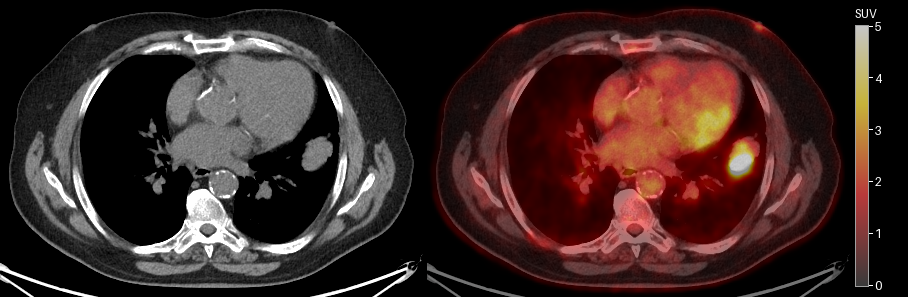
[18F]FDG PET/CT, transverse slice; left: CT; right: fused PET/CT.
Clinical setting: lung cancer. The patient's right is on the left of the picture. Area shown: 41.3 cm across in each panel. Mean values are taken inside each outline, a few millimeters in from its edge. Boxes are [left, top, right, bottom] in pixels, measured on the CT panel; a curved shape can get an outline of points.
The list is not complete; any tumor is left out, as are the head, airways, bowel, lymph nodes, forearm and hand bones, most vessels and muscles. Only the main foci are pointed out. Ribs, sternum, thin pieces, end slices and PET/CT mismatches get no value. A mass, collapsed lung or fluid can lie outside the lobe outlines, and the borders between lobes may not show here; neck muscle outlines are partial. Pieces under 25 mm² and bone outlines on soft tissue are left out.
Chest.
Anatomy and uptake:
Left lower lobe: [233, 160, 332, 243]; SUVmean 1.1
Right lower lobe: [82, 149, 192, 245] and [158, 155, 166, 159]; SUVmean 0.8
Right middle lobe: [81, 56, 192, 155]; SUVmean 0.8
Left upper lobe: outline 318,75 337,116 334,177 330,180 320,172 289,166 268,169 256,163 259,156 283,149 294,141 312,120 321,99; SUVmean 0.9 away from the focus
Myocardium: outline 285,62 300,66 308,74 312,84 310,108 292,135 275,145 262,146 253,141 249,131 271,132 290,120 301,101 299,77 285,70 270,74 242,110 235,93 258,71; SUVmean 2.3
Left atrium: [180, 126, 245, 164]; SUVmean 2.3
Right atrium: [165, 76, 197, 122]; SUVmean 2.1
Left ventricle: [233, 71, 301, 132]; SUVmean 2.5
Right ventricle: [195, 55, 271, 92]; SUVmean 1.8
Aorta: [196, 93, 224, 120] and [208, 170, 238, 195]; SUVmean 2.3
Left deep back muscles: [214, 246, 251, 264]; SUVmean 0.8
Right deep back muscles: [168, 245, 205, 264]; SUVmean 0.9
Left scapula: [339, 174, 374, 213]
Right scapula: [45, 169, 74, 206]
Sternum: [193, 38, 230, 53]
Vertebrae (parts of two levels): [175, 190, 241, 252] and [204, 245, 212, 255]; SUVmean 1.4
Right ribs: outline 105,70 106,73 90,99 86,110 79,116 82,102 90,86 and outline 75,175 105,235 95,226 84,209 76,190 and outline 186,220 189,224 188,231 173,248 145,253 132,251 134,247 157,244 172,238 182,229
Left ribs: [277, 46, 289, 52] and [327, 81, 342, 115] and [331, 159, 345, 206] and [227, 221, 234, 231] and [238, 237, 247, 245] and [254, 238, 307, 252]
There is a focus of increased uptake in the left upper lobe (peak above SUV 5, the top of the scale), at [301, 145, 325, 176].